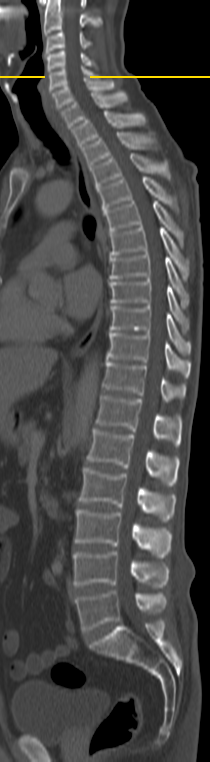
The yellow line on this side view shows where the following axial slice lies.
The slice is at C5.
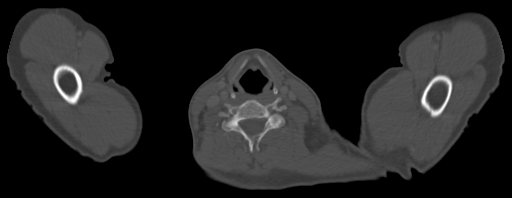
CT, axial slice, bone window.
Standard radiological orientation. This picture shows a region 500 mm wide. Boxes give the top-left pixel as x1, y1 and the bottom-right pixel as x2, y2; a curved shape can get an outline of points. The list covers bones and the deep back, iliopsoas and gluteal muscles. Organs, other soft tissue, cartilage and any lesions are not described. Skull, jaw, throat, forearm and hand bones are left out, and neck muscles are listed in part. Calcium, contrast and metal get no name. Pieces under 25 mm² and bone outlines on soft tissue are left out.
Anatomy:
C5 vertebra: outline 278,97 276,106 285,105 285,109 269,109 271,116 268,119 276,122 282,117 283,124 272,127 260,137 257,142 259,149 256,139 251,150 242,133 221,127 223,120 234,116 233,113 220,115 221,111 229,112 226,104 237,107 246,100 256,100 258,104 267,105
Part of C6: x1=269 y1=114 x2=280 y2=121
Left humerus: x1=421 y1=73 x2=452 y2=119
Right humerus: x1=53 y1=62 x2=82 y2=105